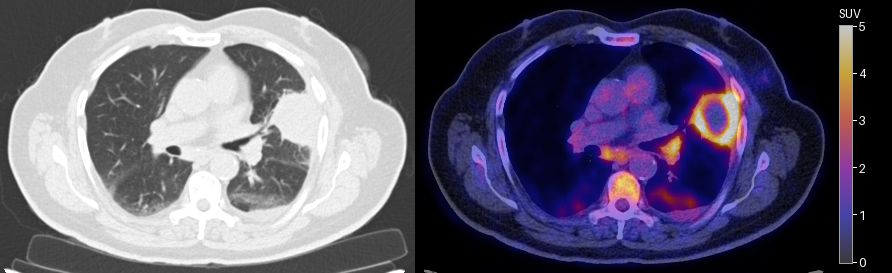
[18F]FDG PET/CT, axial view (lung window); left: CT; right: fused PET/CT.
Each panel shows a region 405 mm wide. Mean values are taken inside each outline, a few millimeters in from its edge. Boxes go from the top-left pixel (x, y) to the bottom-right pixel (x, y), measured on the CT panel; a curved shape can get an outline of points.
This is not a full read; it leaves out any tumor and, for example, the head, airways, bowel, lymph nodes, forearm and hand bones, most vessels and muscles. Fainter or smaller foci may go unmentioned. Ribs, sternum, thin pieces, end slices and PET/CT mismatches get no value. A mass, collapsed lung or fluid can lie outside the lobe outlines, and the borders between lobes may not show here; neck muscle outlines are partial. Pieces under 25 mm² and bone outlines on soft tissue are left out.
Thoracic level.
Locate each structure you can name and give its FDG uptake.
Anatomy and uptake:
Lower lobe of the left lung: (227, 156) to (308, 220); mean SUV 1.4
Lower lobe of the right lung: (109, 153) to (191, 216); mean SUV 0.8
Upper lobe of the left lung: (223, 44) to (309, 169); mean SUV 0.7
Upper lobe of the right lung: (84, 45) to (208, 190); mean SUV 0.3
Aorta: (173, 84) to (208, 113) and (210, 153) to (237, 179); mean SUV 1.6
Pulmonary artery: (153, 122) to (203, 147) and (250, 145) to (260, 159); mean SUV 1.5 outside the focus
Pulmonary trunk: (206, 65) to (234, 103); mean SUV 1.6
Left paraspinal muscles: (207, 221) to (242, 243); mean SUV 1.0
Right paraspinal muscles: (161, 219) to (197, 240); mean SUV 1.0
Left scapula: outline (344, 152) (349, 157) (349, 164) (336, 175) (334, 186) (328, 196) (312, 208) (303, 211) (306, 205) (328, 193)
Right scapula: outline (54, 146) (66, 158) (67, 174) (73, 187) (83, 197) (95, 202) (96, 207) (83, 200) (73, 190) (67, 179) (64, 166) (53, 157)
Sternum: (180, 29) to (220, 45)
Vertebrae (parts of two levels): (170, 171) to (234, 226) and (198, 222) to (205, 238); mean SUV 3.5
Right ribs: (92, 48) to (126, 78) and (76, 93) to (86, 115) and (78, 130) to (94, 184)
Left ribs: (270, 44) to (303, 64) and (312, 79) to (325, 101) and (318, 117) to (326, 158)
An area of increased uptake lies in the chest, left of the midline, next to the upper lobe of the left lung and a left rib, covering (272, 89) to (321, 146); peak above the display maximum of SUV 5. There is a focus of increased uptake at the edge of the pulmonary artery (SUV up to 4.8 here), at (244, 136) to (260, 153). Focal uptake in the chest, near the midline, next to the lower lobe of the right lung, at (184, 148) to (194, 158): SUV up to 3.9 here.